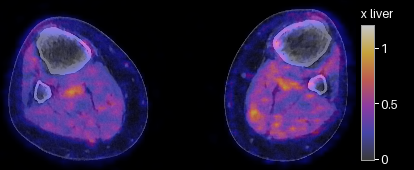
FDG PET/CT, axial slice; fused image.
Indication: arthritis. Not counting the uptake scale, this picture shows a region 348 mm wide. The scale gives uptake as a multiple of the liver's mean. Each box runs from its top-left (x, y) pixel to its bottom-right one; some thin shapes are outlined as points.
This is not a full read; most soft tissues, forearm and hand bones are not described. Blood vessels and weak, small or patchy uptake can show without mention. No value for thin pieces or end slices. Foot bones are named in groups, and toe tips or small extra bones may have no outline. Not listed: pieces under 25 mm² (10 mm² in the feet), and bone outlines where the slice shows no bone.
The slice passes through the lower legs.
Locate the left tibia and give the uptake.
At (272, 20) to (331, 65); about 0.1 x liver.
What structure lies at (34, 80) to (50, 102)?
Right fibula, about 0.2 x liver.
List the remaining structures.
Left fibula: (309, 74) to (326, 93); about 0.2 x liver
Right tibia: (36, 26) to (91, 74); about 0.1 x liver